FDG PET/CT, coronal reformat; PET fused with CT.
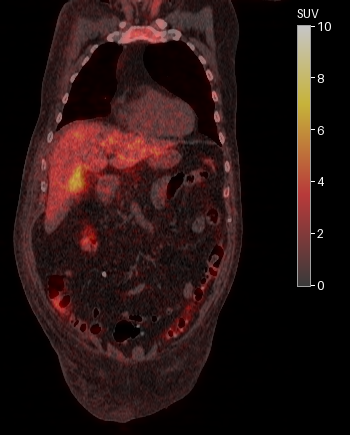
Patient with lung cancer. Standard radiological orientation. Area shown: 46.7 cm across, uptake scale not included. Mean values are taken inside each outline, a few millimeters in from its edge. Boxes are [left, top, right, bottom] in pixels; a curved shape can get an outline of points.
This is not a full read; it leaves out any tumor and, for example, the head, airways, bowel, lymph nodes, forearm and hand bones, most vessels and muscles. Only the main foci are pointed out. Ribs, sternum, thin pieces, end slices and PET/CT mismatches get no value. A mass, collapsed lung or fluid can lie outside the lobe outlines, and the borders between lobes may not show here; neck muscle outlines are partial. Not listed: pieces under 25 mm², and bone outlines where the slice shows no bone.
The plane lies in the front part of the trunk.
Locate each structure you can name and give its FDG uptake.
| Structure | Location | Uptake |
|---|---|---|
| liver | outline 76,122 90,122 91,124 92,122 105,127 112,127 127,135 137,135 138,137 148,137 149,139 174,143 164,149 154,151 150,155 143,156 132,166 127,166 126,168 116,168 109,162 101,170 94,171 82,168 80,171 80,190 73,195 67,213 59,221 59,224 48,233 45,231 43,223 45,222 45,208 48,200 50,157 55,144 60,138 60,131 63,127 70,126 | SUVmean about 3.0 away from the focus |
| left lower lobe | [199, 124, 219, 143] | - |
| right lower lobe | [57, 120, 71, 128] | - |
| right middle lobe | [62, 88, 113, 119] | SUVmean about 0.4 |
| left upper lobe | [144, 41, 213, 128] | SUVmean about 0.3 |
| right upper lobe | [72, 43, 120, 91] | SUVmean about 0.3 |
| stomach | [147, 148, 181, 168] and [105, 176, 118, 194] | SUVmean about 2.0 |
| myocardium | [155, 97, 195, 138] | SUVmean about 1.1 |
| left ventricle | [163, 103, 190, 132] | SUVmean about 1.2 |
| right ventricle | [123, 88, 167, 136] | SUVmean about 1.3 |
| portal and splenic vein | [109, 150, 113, 151] | - |
| left clavicle | [155, 19, 165, 29] | - |
| right clavicle | [120, 22, 124, 27] | - |
| sternum | [121, 26, 160, 42] | - |
| right ribs | [107, 32, 120, 42] and [90, 45, 96, 51] and [82, 56, 87, 65] and [71, 73, 76, 81] and [62, 94, 67, 102] and [57, 114, 61, 123] and [48, 131, 52, 141] and [41, 159, 44, 168] and [41, 182, 44, 190] | - |
| left ribs | [161, 28, 179, 40] and [187, 43, 193, 50] and [198, 56, 205, 63] and [206, 71, 211, 80] and [212, 92, 216, 100] and [215, 112, 218, 121] and [219, 133, 223, 143] and [224, 161, 228, 170] and [224, 186, 228, 196] | - |
Focal uptake in the liver, at [68, 165, 84, 190]: peak SUV 6.7 in this picture.